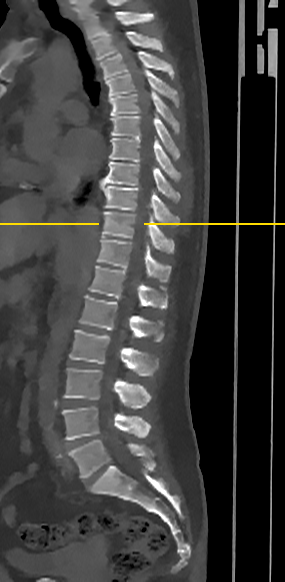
Sagittal CT along the spine; the yellow line, broken over the vertebra, marks the level of the next picture.
The line runs through the body of T10.
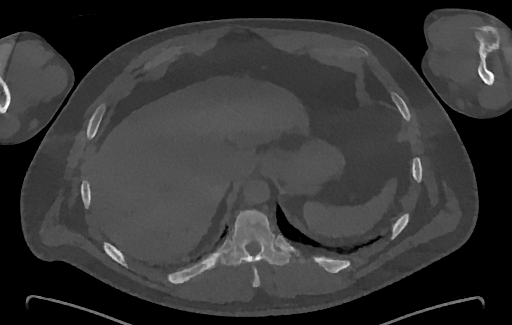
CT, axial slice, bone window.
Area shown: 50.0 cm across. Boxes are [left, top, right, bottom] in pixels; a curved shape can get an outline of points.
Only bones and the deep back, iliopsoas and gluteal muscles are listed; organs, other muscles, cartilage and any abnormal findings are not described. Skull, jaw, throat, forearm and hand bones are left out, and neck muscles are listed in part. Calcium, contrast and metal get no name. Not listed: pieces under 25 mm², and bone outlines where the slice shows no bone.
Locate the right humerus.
At [0, 74, 9, 113].
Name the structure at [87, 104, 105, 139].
Right 7th rib.
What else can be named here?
Left 9th rib: [391, 214, 408, 239]
Left 10th rib: [312, 257, 350, 273] and [275, 236, 304, 258]
Part of T9: [253, 271, 258, 287]
Right 9th rib: [104, 243, 126, 267]
Left humerus: [474, 25, 499, 86]
Left 8th rib: [412, 158, 420, 182]
Right deep back muscles: [188, 264, 250, 297]
Left 7th rib: [391, 92, 410, 120]
T10 vertebra: [221, 211, 287, 267]
Right 10th rib: outline 228,238 230,250 213,267 183,282 169,280 169,274 188,269 216,253
Left deep back muscles: [261, 263, 330, 293]
Right 8th rib: [81, 181, 90, 208]